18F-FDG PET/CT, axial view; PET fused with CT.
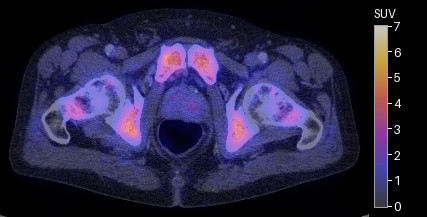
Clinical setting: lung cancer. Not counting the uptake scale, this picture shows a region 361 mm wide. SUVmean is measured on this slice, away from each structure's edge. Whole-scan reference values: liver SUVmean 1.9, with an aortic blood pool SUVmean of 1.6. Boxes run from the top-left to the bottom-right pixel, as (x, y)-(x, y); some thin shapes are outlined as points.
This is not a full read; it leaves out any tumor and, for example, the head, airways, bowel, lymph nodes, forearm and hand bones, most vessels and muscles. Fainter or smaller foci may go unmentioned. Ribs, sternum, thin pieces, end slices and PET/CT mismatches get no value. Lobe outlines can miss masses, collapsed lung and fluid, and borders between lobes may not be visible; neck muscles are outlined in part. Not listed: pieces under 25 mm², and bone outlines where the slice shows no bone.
Pelvic level.
The left femoral artery is at (258, 51)-(267, 62). The right femoral artery is at (105, 45)-(113, 53). Left femoral vein: (245, 53)-(258, 65). Right femoral vein: (114, 46)-(126, 58). The left gluteus maximus is at outline (330, 140) (337, 142) (338, 152) (323, 164) (309, 169) (270, 173) (229, 189) (202, 189) (202, 179) (222, 166) (268, 154) (307, 153), SUVmean 0.6. The right gluteus maximus is at (28, 137)-(157, 189), SUVmean 0.5. Left iliopsoas (264, 60)-(298, 96): SUVmean 0.9. Right iliopsoas, (74, 51)-(107, 76), SUVmean 0.8. Left acetabulum and ischium (225, 89)-(258, 152): SUVmean 2.8. Left pubic bone (188, 45)-(218, 84): SUVmean 3.3. The right acetabulum and ischium are at (107, 86)-(143, 145), SUVmean 3.0. Right pubic bone, (154, 43)-(184, 81), SUVmean 3.0 away from the focus. Left femur (242, 82)-(322, 149): SUVmean 1.4. Right femur, (41, 74)-(125, 142), SUVmean 1.4.
There is a focus of increased uptake over the right pubic bone (peak SUV 4.2 in this picture), at (165, 56)-(171, 61).